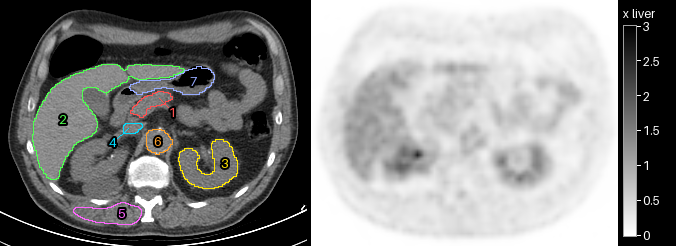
[18F]FDG PET/CT, axial view; CT on the left, PET in inverted gray scale on the right.
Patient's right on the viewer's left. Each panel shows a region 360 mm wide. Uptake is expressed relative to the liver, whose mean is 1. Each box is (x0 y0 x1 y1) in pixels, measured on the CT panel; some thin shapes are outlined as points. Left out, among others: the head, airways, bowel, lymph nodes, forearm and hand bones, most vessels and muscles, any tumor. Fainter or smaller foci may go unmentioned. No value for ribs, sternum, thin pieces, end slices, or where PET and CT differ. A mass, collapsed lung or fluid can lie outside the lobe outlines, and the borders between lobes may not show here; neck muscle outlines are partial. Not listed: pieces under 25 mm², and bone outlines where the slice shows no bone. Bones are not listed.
Abdomen.
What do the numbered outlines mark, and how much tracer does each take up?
1: pancreas, mean uptake 0.7 times the liver's
2: liver, here 1.0 times the whole liver's mean
3: left kidney, mean uptake 1.1 times the liver's
4: inferior vena cava
5: right deep back muscles, mean uptake 0.3 times the liver's
6: aorta, mean uptake 0.8 times the liver's
7: stomach, mean uptake 0.3 times the liver's
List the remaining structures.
Left adrenal gland: (179 130 192 135)
Gallbladder: (83 88 108 115); mean uptake 0.5 times the liver's
Right kidney: (70 139 127 183); mean uptake 1.2 times the liver's
Portal and splenic vein: (147 107 154 113)
Left deep back muscles: (154 202 223 226); mean uptake 0.3 times the liver's
Increased uptake in or close to the right kidney lies at (103 151 109 156); peak uptake 2.6 times the liver's mean.